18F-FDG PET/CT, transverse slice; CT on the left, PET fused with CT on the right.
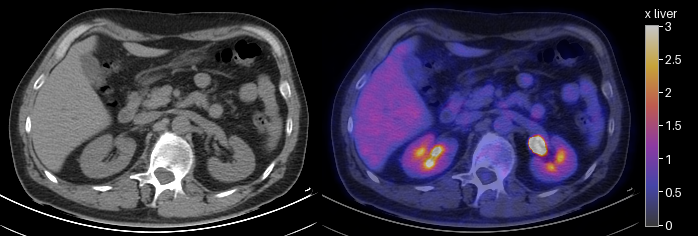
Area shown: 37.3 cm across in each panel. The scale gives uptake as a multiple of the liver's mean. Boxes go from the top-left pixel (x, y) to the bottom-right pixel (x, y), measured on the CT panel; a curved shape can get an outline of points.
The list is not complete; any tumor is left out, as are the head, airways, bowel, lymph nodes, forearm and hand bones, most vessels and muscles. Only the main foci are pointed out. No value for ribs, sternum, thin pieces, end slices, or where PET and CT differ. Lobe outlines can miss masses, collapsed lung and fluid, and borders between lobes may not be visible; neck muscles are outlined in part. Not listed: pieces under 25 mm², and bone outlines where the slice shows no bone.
Abdomen.
The gallbladder is at (81, 54) to (101, 86), mean uptake 0.6 times the liver's. Left kidney, (207, 136) to (254, 181), mean uptake 1.2 times the liver's. The right kidney is at (79, 135) to (136, 177), mean uptake 1.4 times the liver's. Liver (32, 36) to (110, 171) and (124, 42) to (168, 57): mean uptake on this slice 1.0 times the whole liver's mean. Pancreas (142, 89) to (169, 108): mean uptake 0.6 times the liver's. Spleen at (268, 118) to (281, 149). The stomach is at (177, 50) to (204, 64) and (148, 77) to (154, 81). Aorta, (172, 115) to (190, 134), mean uptake 0.7 times the liver's. Inferior vena cava: (134, 112) to (158, 123). Left deep back muscles, (159, 194) to (218, 216), mean uptake 0.3 times the liver's. Right deep back muscles, (76, 182) to (150, 207), mean uptake 0.3 times the liver's. The vertebra is at (131, 134) to (191, 204), mean uptake 0.7 times the liver's. The right ribs are at (34, 75) to (42, 88) and (26, 117) to (30, 131) and (45, 171) to (55, 182) and (93, 187) to (110, 190). The left ribs are at (282, 89) to (290, 96) and (287, 119) to (291, 132) and (263, 163) to (274, 178) and (217, 190) to (235, 196).
On PET there is increased uptake at (206, 135) to (224, 155), (226, 165) to (231, 169) and (235, 152) to (241, 161), in or next to the left kidney (highest among them: peak above 3 times the liver's mean, the top of the scale). Increased uptake in or close to the right kidney lies at (94, 147) to (102, 156) and (102, 145) to (121, 168); brightest of these: peak above 3 times the liver's mean, the top of the scale.